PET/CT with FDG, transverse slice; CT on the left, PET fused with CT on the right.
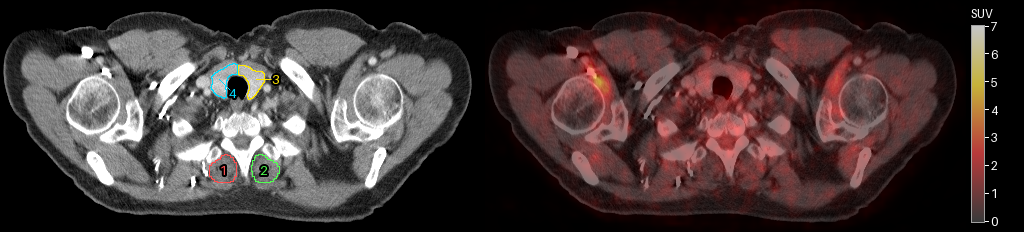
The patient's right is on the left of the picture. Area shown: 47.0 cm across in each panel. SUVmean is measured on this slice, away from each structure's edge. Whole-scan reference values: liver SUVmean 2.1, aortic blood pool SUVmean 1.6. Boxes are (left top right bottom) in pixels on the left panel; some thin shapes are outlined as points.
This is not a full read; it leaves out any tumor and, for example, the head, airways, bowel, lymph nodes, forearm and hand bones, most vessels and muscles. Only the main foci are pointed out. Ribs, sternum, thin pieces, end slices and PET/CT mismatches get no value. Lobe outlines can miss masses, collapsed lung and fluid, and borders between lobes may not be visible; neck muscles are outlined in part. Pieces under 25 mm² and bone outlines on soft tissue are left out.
The slice passes through the thoracic inlet.
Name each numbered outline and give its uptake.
1: right deep back muscles, SUVmean 0.8
2: left deep back muscles, SUVmean 1.1
3: left thyroid lobe, SUVmean 1.6, below the liver
4: right thyroid lobe, SUVmean 1.6, below the liver
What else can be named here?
Left clavicle: (280 57 314 100); SUVmean 0.7
Right clavicle: (158 62 195 101); SUVmean 0.5
Left humerus: (353 74 403 131); SUVmean 0.5
Right humerus: (66 76 119 136); SUVmean 0.7
Left scapula: (331 101 384 141) and (366 147 386 186); SUVmean 1.1
Right scapula: (96 101 142 143) and (86 151 112 184); SUVmean 0.9
Vertebrae (parts of two levels): (223 112 259 136) and (252 137 260 142) and outline 261,139 262,144 251,155 247,176 244,176 237,159 221,143 231,143 238,151 247,151 251,143 260,142 and (263 143 279 159) and (208 146 220 161); SUVmean 1.5
Right ribs: (174 120 191 134) and (178 142 211 160)
Left ribs: (261 115 271 123) and (283 117 303 133) and (272 136 298 155)
Focal uptake in the right arm or shoulder, at (107 72 123 93): peak SUV 4.6 in this picture.